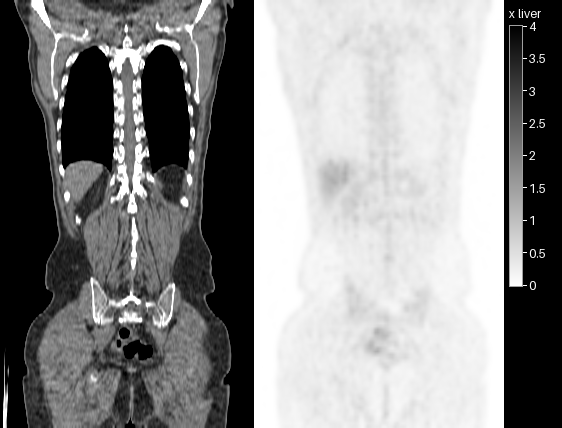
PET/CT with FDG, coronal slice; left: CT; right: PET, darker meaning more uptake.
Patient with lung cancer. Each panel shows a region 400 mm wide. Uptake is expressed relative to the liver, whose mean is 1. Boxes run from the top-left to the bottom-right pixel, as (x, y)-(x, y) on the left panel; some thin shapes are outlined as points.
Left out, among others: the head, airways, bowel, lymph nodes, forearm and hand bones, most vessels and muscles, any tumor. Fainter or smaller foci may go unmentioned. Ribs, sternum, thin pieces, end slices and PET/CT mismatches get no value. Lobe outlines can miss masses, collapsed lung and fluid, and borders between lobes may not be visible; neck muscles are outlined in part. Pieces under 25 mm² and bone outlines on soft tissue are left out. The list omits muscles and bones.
The plane lies in the back part of the trunk.
On this slice:
Liver: (67, 162)-(102, 202); mean uptake on this slice 1.0 times the whole liver's mean
Lower lobe of the left lung: (141, 47)-(189, 168); about 0.2 x liver
Lower lobe of the right lung: (62, 59)-(113, 168); about 0.3 x liver
Upper lobe of the right lung: (70, 47)-(104, 80); about 0.3 x liver